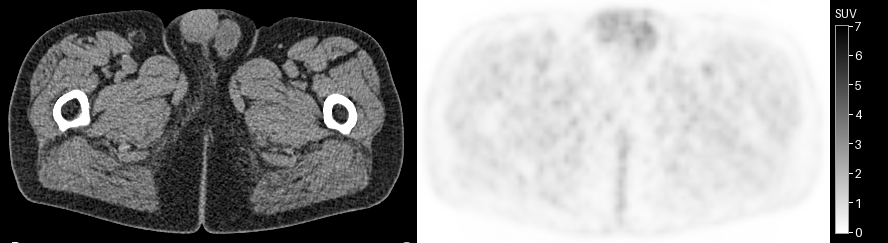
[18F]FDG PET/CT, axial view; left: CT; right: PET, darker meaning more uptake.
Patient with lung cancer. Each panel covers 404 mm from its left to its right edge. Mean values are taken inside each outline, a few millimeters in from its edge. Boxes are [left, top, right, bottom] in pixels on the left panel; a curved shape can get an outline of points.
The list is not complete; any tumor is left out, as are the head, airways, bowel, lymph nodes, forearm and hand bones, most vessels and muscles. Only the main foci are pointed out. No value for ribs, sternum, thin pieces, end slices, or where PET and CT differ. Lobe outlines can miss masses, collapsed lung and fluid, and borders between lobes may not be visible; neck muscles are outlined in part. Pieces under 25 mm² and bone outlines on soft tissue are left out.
Upper thighs.
Left gluteus maximus, [256, 144, 366, 211], mean SUV 0.7. The right gluteus maximus is at [42, 142, 155, 207], mean SUV 0.7. Left femur, [323, 93, 356, 134], mean SUV 0.7. Right femur [53, 89, 89, 130]: mean SUV 0.6.